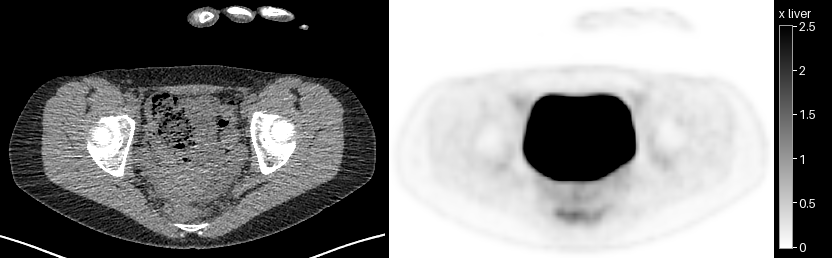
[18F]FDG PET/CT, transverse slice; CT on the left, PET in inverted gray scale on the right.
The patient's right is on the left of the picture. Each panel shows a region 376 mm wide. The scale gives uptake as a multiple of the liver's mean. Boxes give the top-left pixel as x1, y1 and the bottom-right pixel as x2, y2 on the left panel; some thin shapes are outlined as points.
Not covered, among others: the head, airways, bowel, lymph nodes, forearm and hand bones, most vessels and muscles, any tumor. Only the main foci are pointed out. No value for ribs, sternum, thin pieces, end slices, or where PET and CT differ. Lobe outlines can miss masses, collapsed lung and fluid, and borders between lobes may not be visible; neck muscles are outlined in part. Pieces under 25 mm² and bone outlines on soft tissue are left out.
The slice passes through the pelvis.
| Structure | Location | Uptake |
|---|---|---|
| urinary bladder | x1=196 y1=96 x2=216 y2=115 | peak above 2.5 times the liver's mean, the top of the scale |
| left external iliac or femoral artery | x1=249 y1=93 x2=257 y2=101 | - |
| right external iliac or femoral artery | x1=124 y1=93 x2=132 y2=101 | - |
| left external iliac or femoral vein | x1=241 y1=101 x2=251 y2=117 | - |
| right external iliac or femoral vein | x1=130 y1=99 x2=139 y2=111 | - |
| left gluteus maximus | outline 337,144 340,146 339,165 328,178 266,209 237,228 221,228 227,213 247,196 305,169 | mean uptake 0.2 times the liver's |
| right gluteus maximus | outline 46,150 72,169 142,199 169,227 168,234 156,232 129,215 53,180 44,166 | mean uptake 0.2 times the liver's |
| left gluteus medius | x1=303 y1=98 x2=339 y2=163 | mean uptake 0.2 times the liver's |
| right gluteus medius | x1=43 y1=96 x2=78 y2=166 | mean uptake 0.2 times the liver's |
| left gluteus minimus | x1=292 y1=98 x2=314 y2=163 | mean uptake 0.2 times the liver's |
| right gluteus minimus | outline 75,118 80,126 83,145 94,165 90,165 79,154 70,138 69,124 | - |
| left iliopsoas | x1=253 y1=83 x2=289 y2=111 | mean uptake 0.2 times the liver's |
| right iliopsoas | x1=95 y1=84 x2=129 y2=114 | mean uptake 0.3 times the liver's |
| left ilium and acetabulum | x1=250 y1=112 x2=296 y2=174 | mean uptake 0.4 times the liver's |
| right ilium and acetabulum | x1=87 y1=115 x2=134 y2=175 | mean uptake 0.3 times the liver's |
| coccyx or lowest sacrum | x1=175 y1=224 x2=209 y2=231 | - |
| left femur | x1=272 y1=116 x2=295 y2=140 | - |
| right femur | x1=89 y1=124 x2=108 y2=141 | - |
Increased uptake in or close to the urinary bladder lies at x1=134 y1=95 x2=246 y2=180; peak above 2.5 times the liver's mean, the top of the scale. The bladder's area of uptake on PET is larger than its outline on the CT.